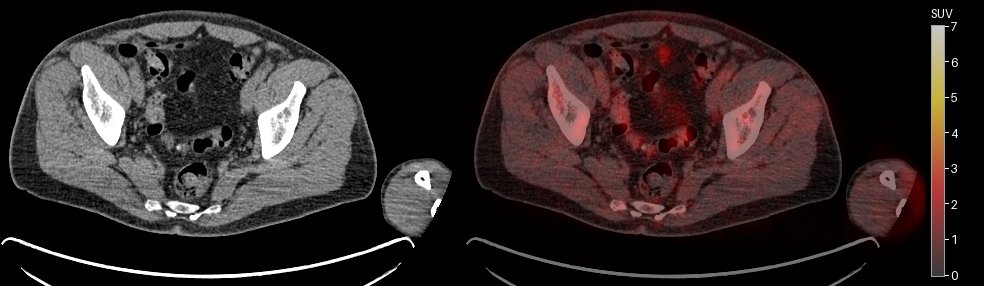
FDG PET/CT, axial slice; CT on the left, PET fused with CT on the right.
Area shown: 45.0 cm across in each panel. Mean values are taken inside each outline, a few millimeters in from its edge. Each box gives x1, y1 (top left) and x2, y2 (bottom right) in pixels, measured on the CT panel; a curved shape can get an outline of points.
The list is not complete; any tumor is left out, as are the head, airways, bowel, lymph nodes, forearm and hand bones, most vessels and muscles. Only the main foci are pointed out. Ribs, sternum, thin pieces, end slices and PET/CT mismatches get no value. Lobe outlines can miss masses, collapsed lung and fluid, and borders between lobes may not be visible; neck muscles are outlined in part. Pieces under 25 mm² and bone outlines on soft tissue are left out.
Pelvis.
Left external iliac artery at x1=253 y1=67 x2=269 y2=81. The right external iliac artery is at x1=130 y1=67 x2=138 y2=81. The left external iliac vein is at x1=241 y1=77 x2=258 y2=110, SUVmean 1.0. Right iliac vein: x1=133 y1=77 x2=144 y2=101. Left gluteus maximus, x1=224 y1=159 x2=344 y2=219, SUVmean 0.6. The right gluteus maximus is at outline 40,136 88,162 98,163 123,176 140,197 144,212 131,212 107,196 48,172 42,166 37,150, SUVmean 0.7. The left gluteus medius is at x1=285 y1=93 x2=352 y2=166, SUVmean 0.8. Right gluteus medius outline 45,73 52,73 55,77 56,92 86,139 87,147 103,158 87,150 64,149 42,135 37,83: SUVmean 0.7. The left gluteus minimus is at outline 316,88 326,93 317,121 300,146 291,150 308,96, SUVmean 0.8. Right gluteus minimus, outline 62,65 67,65 75,73 79,99 98,138 93,138 80,126 60,87 59,68, SUVmean 0.7. The left iliopsoas is at x1=254 y1=60 x2=321 y2=109, SUVmean 0.6. Right iliopsoas, x1=73 y1=45 x2=130 y2=102, SUVmean 0.7. Left ilium, x1=257 y1=82 x2=306 y2=158, SUVmean 1.2. Right ilium, x1=82 y1=65 x2=124 y2=144, SUVmean 1.3. Sacrum, x1=165 y1=202 x2=220 y2=219 and x1=145 y1=200 x2=161 y2=210, SUVmean 0.8.